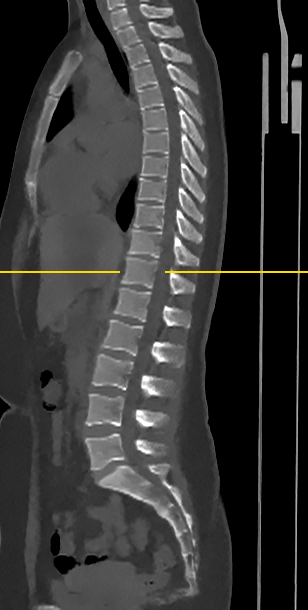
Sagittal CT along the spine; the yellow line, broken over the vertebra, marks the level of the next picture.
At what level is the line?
Level: T12.
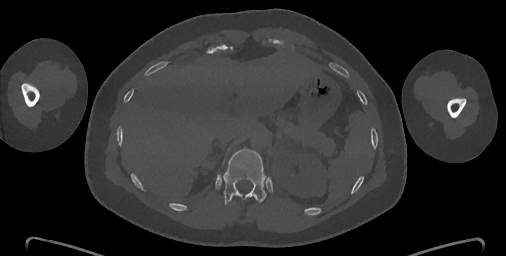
Transverse CT slice, bone window.
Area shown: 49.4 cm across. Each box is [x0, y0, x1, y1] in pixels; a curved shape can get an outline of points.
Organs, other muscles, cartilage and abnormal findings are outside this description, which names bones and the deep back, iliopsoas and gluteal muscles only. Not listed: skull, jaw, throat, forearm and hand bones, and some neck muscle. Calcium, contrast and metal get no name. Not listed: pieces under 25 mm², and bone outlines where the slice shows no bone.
[{"structure": "T12 vertebra", "location": "[222, 149, 268, 203]"}, {"structure": "left 7th rib", "location": "[331, 64, 350, 78]"}, {"structure": "left 8th rib", "location": "[357, 91, 367, 104]"}, {"structure": "left 9th rib", "location": "[371, 128, 377, 149]"}, {"structure": "left 10th rib", "location": "[351, 177, 362, 193]"}, {"structure": "left 11th rib", "location": "[304, 208, 319, 215]"}, {"structure": "left 12th rib", "location": "[265, 178, 273, 192]"}, {"structure": "right 7th rib", "location": "[144, 62, 166, 75]"}, {"structure": "right 8th rib", "location": "[123, 90, 133, 103]"}, {"structure": "right 9th rib", "location": "[117, 127, 122, 147]"}, {"structure": "right 10th rib", "location": "[131, 174, 145, 192]"}, {"structure": "right 11th rib", "location": "[171, 203, 187, 210]"}, {"structure": "right 12th rib", "location": "[215, 176, 222, 187]"}, {"structure": "left humerus", "location": "[447, 96, 467, 117]"}, {"structure": "right humerus", "location": "[21, 81, 39, 106]"}, {"structure": "left deep back muscles", "location": "[249, 199, 305, 230]"}, {"structure": "right deep back muscles", "location": "[184, 196, 239, 226]"}]